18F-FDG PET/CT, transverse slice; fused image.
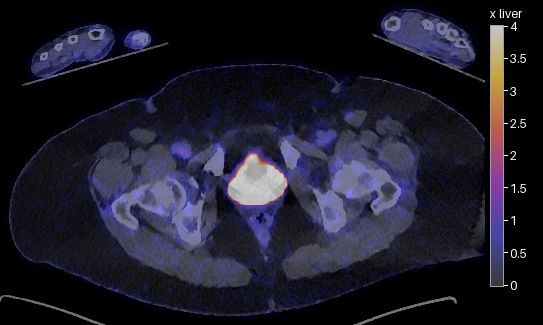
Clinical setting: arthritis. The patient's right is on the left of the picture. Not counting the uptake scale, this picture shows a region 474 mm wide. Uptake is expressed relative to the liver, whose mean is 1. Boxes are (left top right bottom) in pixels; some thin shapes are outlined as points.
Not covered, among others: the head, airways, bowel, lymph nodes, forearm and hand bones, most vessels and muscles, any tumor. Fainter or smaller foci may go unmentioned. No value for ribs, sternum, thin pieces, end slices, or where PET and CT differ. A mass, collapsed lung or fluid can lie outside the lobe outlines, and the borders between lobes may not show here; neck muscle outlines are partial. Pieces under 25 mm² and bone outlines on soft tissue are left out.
Pelvic level.
Anatomy and uptake:
Bladder: (232 147 284 192); peak above the display maximum of 4 x liver
Left femoral artery: (328 130 335 138)
Right femoral artery: (171 144 178 152)
Left femoral vein: (316 131 327 146)
Right femoral vein: (179 142 190 157)
Left gluteus maximus: outline 405,204 410,207 406,226 377,249 333,269 307,277 291,277 288,259 305,245 337,238 368,219; about 0.2 x liver
Right gluteus maximus: (113 227 247 284); about 0.2 x liver
Right gluteus medius: (96 174 113 204); about 0.3 x liver
Left iliopsoas muscle: (336 131 367 160); about 0.3 x liver
Right iliopsoas muscle: (147 145 173 172); about 0.2 x liver
Left ischium: (315 190 347 232); about 0.4 x liver
Left superior pubic ramus: (275 137 297 169)
Right ischium: (172 203 202 246); about 0.5 x liver
Right superior pubic ramus: (206 147 228 175)
Left femur: (338 163 400 212); about 0.3 x liver
Right femur: (111 178 185 229); about 0.3 x liver